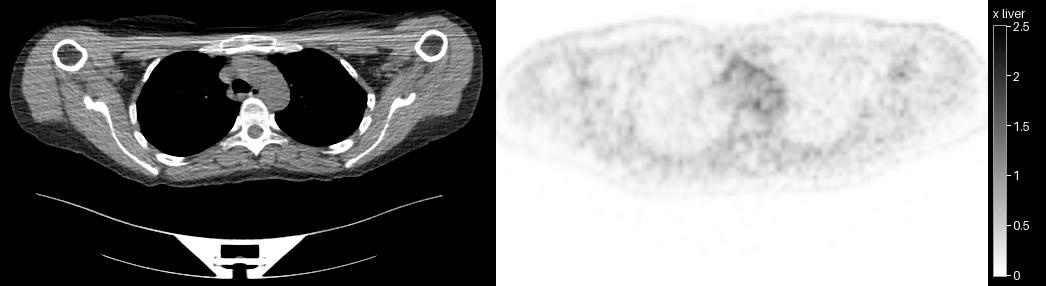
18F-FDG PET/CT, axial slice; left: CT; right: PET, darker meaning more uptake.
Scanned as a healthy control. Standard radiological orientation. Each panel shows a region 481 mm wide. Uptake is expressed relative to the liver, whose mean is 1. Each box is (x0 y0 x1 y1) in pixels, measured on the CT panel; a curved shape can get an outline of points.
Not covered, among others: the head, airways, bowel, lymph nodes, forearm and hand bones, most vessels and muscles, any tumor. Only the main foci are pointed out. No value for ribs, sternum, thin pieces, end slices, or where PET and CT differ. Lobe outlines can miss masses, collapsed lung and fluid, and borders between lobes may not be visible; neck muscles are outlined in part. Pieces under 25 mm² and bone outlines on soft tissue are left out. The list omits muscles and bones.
The slice passes through the chest.
Outlined structures:
Left lower lobe: (279 121 358 145); mean uptake 0.1 times the liver's
Right lower lobe: outline 225,129 228,129 222,136 205,148 190,154 173,154
Left upper lobe: (272 51 365 126); mean uptake 0.2 times the liver's
Right upper lobe: (137 54 239 152); mean uptake 0.2 times the liver's
Aorta: (243 63 288 106); mean uptake 0.8 times the liver's